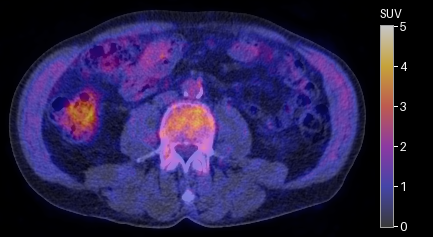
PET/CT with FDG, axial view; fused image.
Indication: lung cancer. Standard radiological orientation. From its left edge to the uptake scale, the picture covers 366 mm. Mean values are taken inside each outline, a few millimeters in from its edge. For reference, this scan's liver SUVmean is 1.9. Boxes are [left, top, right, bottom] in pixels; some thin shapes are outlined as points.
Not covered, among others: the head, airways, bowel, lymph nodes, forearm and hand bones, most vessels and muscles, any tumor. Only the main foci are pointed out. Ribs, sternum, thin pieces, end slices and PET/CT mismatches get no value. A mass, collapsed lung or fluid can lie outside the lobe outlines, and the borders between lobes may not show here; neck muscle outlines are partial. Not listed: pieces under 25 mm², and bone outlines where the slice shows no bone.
Abdomen.
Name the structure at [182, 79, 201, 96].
Aorta, SUVmean 1.8, similar to the liver.
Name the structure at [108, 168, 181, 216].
Right deep back muscles, SUVmean 0.6.
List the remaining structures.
Right psoas: [121, 105, 158, 155]; SUVmean 1.0
Vertebrae (parts of two levels): [138, 102, 218, 172] and [168, 160, 177, 169] and [193, 160, 200, 169] and [182, 191, 192, 199]; SUVmean 2.6
Left deep back muscles: [195, 170, 260, 216]; SUVmean 0.7
Inferior vena cava: [156, 91, 177, 104]
Left psoas: [215, 105, 249, 156]; SUVmean 0.8